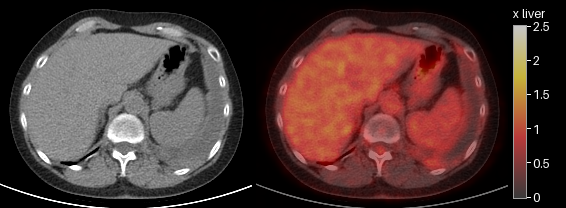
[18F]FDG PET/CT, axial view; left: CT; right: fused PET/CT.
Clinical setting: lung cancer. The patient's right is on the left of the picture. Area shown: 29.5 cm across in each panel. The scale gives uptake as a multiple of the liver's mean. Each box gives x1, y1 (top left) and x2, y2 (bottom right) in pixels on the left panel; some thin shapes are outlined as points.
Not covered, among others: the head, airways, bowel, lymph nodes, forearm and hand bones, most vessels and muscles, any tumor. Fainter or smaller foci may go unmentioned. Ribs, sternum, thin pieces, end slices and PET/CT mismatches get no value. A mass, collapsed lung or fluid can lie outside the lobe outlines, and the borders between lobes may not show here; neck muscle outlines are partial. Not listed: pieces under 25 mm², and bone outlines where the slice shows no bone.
The slice passes through the abdomen.
The right adrenal gland is at x1=98 y1=108 x2=105 y2=126. The liver is at x1=28 y1=32 x2=174 y2=159, mean uptake on this slice 1.0 times the whole liver's mean. The spleen is at x1=150 y1=87 x2=202 y2=146, mean uptake 0.9 times the liver's. Stomach, x1=147 y1=42 x2=188 y2=106, mean uptake 0.8 times the liver's. Aorta x1=124 y1=95 x2=144 y2=113: mean uptake 0.9 times the liver's. Inferior vena cava at x1=100 y1=96 x2=114 y2=107. Left deep back muscles x1=127 y1=159 x2=171 y2=186: mean uptake 0.3 times the liver's. The right deep back muscles are at x1=68 y1=158 x2=118 y2=185, mean uptake 0.4 times the liver's. Vertebra: x1=108 y1=128 x2=142 y2=143 and x1=113 y1=152 x2=135 y2=175. Right ribs at x1=37 y1=56 x2=46 y2=67 and x1=24 y1=84 x2=30 y2=94 and x1=21 y1=113 x2=26 y2=128 and x1=37 y1=150 x2=49 y2=163 and x1=86 y1=152 x2=98 y2=161 and x1=69 y1=165 x2=80 y2=169. Left ribs: x1=209 y1=48 x2=219 y2=60 and x1=219 y1=77 x2=224 y2=86 and x1=224 y1=105 x2=228 y2=115 and x1=209 y1=141 x2=219 y2=157 and x1=175 y1=169 x2=188 y2=174.